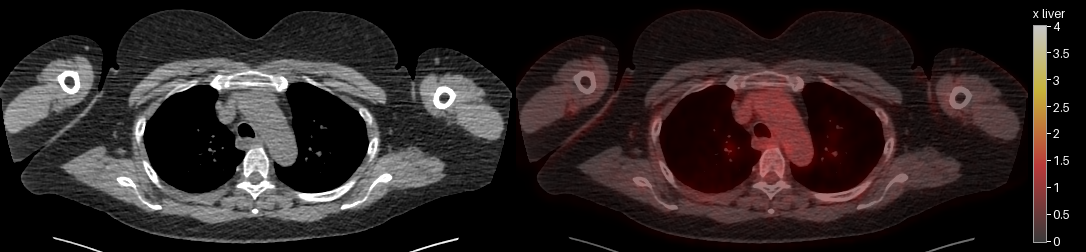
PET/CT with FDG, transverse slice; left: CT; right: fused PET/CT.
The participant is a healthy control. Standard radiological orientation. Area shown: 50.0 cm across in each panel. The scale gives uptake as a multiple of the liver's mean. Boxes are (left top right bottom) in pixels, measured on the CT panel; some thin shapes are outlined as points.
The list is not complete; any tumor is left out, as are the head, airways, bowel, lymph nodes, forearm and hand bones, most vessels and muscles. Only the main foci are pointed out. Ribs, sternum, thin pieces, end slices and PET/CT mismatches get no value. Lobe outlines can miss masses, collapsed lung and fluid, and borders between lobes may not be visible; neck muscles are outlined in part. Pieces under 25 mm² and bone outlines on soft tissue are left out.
Thoracic level.
| Structure | Location | Uptake |
|---|---|---|
| left lower lobe | (276 167 332 192) | - |
| left upper lobe | (276 84 366 186) | mean uptake 0.3 times the liver's |
| right upper lobe | (146 87 243 192) | mean uptake 0.3 times the liver's |
| aorta | (249 100 297 163) | mean uptake 0.8 times the liver's |
| left deep back muscles | (258 190 291 211) | mean uptake 0.4 times the liver's |
| right deep back muscles | (221 190 251 211) | mean uptake 0.4 times the liver's |
| left humerus | (433 87 455 108) | mean uptake 0.3 times the liver's |
| right humerus | (58 71 79 93) | mean uptake 0.3 times the liver's |
| left scapula | (342 173 390 208) | - |
| right scapula | (118 176 137 193) and (139 195 160 208) | - |
| sternum | (226 71 275 87) | - |
| vertebra | (243 147 268 178) and (237 181 274 197) | mean uptake 0.8 times the liver's |
| right ribs | (169 84 194 95) and (137 119 145 143) and (144 162 160 187) | - |
| left ribs | (309 79 322 87) and (360 108 371 123) and (368 139 376 161) and outline 351,182 353,183 347,191 331,200 311,200 298,195 331,192 | - |